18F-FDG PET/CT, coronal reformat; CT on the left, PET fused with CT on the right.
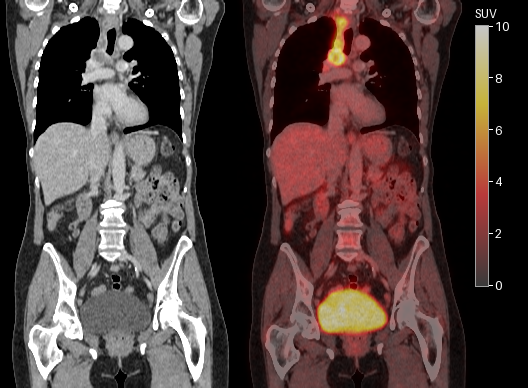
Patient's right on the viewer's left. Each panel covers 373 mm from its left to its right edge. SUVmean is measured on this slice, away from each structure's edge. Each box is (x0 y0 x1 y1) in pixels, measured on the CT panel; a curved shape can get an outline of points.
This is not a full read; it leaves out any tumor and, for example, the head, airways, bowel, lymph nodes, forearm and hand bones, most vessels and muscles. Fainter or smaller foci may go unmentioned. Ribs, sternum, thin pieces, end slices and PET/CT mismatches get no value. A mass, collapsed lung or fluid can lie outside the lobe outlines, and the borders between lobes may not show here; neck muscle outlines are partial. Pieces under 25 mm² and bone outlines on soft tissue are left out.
The plane lies in the middle of the trunk.
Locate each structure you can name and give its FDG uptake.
On this slice:
- Left adrenal gland: (129 176 131 185)
- Urinary bladder: (81 294 150 331); peak SUV 9.9 in this picture
- Liver: (33 124 93 203) and (98 137 109 164) and (141 131 148 134); SUVmean 2.5
- Left lower lobe: (124 92 181 140); SUVmean 0.5, well below the liver
- Right lower lobe: (34 90 91 141); SUVmean 0.5, well below the liver
- Right middle lobe: (38 81 89 95); SUVmean 0.5, well below the liver
- Left upper lobe: (122 19 178 102); SUVmean 0.5, well below the liver
- Right upper lobe: (38 17 94 85); SUVmean 0.5, well below the liver
- Pancreas: (132 165 145 181); SUVmean 2.4, similar to the liver
- Stomach: (126 133 154 164); SUVmean 2.3, similar to the liver
- Myocardium: outline 132,96 138,97 147,107 147,121 142,125 122,125 116,117 116,114 119,114 121,118 129,122 140,119 142,111 133,100 130,100 129,97
- Left atrium: (94 82 128 111); SUVmean 1.9, below the liver
- Right atrium: (92 101 111 119); SUVmean 1.9, below the liver
- Left ventricle: (118 99 141 121); SUVmean 1.8, below the liver
- Aorta: (112 144 125 192) and (118 36 133 50); SUVmean 2.1, below the liver
- Left iliac artery: (127 253 140 269)
- Left iliac vein: (118 251 129 261) and (143 276 150 288)
- Right iliac vein: (92 264 95 269)
- Inferior vena cava: (89 114 105 188); SUVmean 2.0, below the liver
- Portal and splenic vein: (132 171 134 175)
- Pulmonary artery: (83 69 112 83) and (116 60 128 72); SUVmean 1.8, below the liver
- Left gluteus medius: (183 249 206 310); SUVmean 1.1
- Right gluteus medius: (26 251 53 327); SUVmean 1.1
- Left gluteus minimus: outline 177,268 182,270 182,284 187,297 194,306 194,312 190,312 179,297 176,284; SUVmean 1.1
- Right gluteus minimus: outline 56,279 58,279 58,299 56,300 53,314 49,320 38,325 38,321 45,314 52,299 52,291 54,290 54,281; SUVmean 0.9
- Left iliopsoas: (132 217 174 284); SUVmean 1.2
- Right psoas: (61 214 96 280); SUVmean 1.3
- Left ilium and acetabulum: outline 182,234 190,240 191,245 183,251 176,266 175,286 180,305 169,306 166,310 163,310 157,317 157,329 153,329 158,287 172,263 177,242; SUVmean 1.1
- Left inferior pubic (ischiopubic) ramus: (140 343 145 353)
- Right ilium and acetabulum: outline 46,242 53,246 65,275 75,285 72,306 80,324 81,338 66,336 65,324 59,323 54,318 54,311 59,301 60,281 56,264 52,260 50,253 43,248; SUVmean 1.0
- Right inferior pubic (ischiopubic) ramus and ischium: (88 349 96 359)
- Left clavicle: (145 9 152 16)
- Right clavicle: (70 4 76 12)
- Left femur: (159 306 205 380); SUVmean 0.7
- Right femur: (28 319 69 378); SUVmean 0.6
- Left humerus: (177 0 202 23); SUVmean 0.6
- Right humerus: (24 0 48 10); SUVmean 0.6
- Right scapula: (35 11 42 14)
- Vertebrae (parts of six levels): (102 0 120 8) and (106 9 114 14) and (101 199 120 205) and (99 208 125 226) and (99 231 124 248) and (99 251 119 261); SUVmean 2.4
- Right ribs: (71 17 78 23) and (52 26 58 33) and (43 39 47 46) and (38 49 41 55) and (35 62 39 68) and (34 77 37 87) and (33 96 36 106) and (32 120 35 130) and (29 148 32 155) and (35 176 37 185)
- Left ribs: (143 21 151 25) and (162 34 167 38) and (171 47 175 53) and (176 58 178 63) and (177 71 181 78) and (181 88 183 98) and (179 107 183 117) and (182 133 184 141) and (186 156 189 164)
Increased uptake in the chest, near the midline, next to the right upper lobe covers (89 11 111 65) (peak SUV 9.2 in this picture).